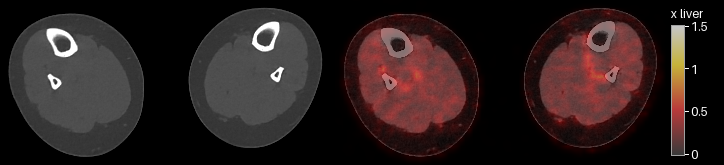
[18F]FDG PET/CT, axial slice (bone window); CT on the left, PET fused with CT on the right.
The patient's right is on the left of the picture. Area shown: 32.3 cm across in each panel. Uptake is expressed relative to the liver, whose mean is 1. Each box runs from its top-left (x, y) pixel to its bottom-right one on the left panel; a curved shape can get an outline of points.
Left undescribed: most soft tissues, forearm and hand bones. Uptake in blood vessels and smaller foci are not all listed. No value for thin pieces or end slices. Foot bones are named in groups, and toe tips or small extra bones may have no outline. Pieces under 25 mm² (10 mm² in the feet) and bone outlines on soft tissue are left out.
Lower legs.
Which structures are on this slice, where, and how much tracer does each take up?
| Structure | Location | Uptake |
|---|---|---|
| left fibula | (270, 66) to (283, 82) | - |
| right fibula | (48, 74) to (61, 89) | - |
| left tibia | (252, 20) to (280, 51) | mean uptake 0.1 times the liver's |
| right tibia | (46, 26) to (77, 57) | mean uptake 0.1 times the liver's |